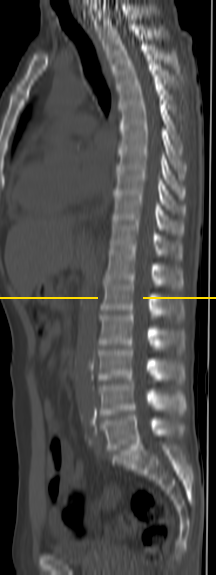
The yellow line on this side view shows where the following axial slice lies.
The line crosses the L1 vertebral body.
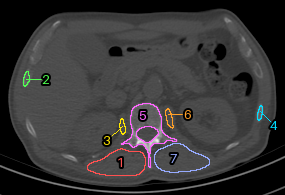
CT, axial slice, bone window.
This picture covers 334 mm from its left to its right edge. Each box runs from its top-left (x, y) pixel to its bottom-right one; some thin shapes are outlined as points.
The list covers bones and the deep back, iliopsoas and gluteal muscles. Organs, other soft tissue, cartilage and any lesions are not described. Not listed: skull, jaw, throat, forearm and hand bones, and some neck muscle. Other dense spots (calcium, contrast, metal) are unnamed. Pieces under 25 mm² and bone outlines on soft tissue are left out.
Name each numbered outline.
1: right deep back muscles
2: right 9th rib
3: right psoas
4: left 10th rib
5: L1 vertebra
6: left psoas
7: left deep back muscles
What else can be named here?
Left 8th rib: (247, 49) to (251, 55)
Left 9th rib: (255, 64) to (262, 78)
Left 11th rib: (226, 142) to (238, 149)
Right 10th rib: (26, 119) to (35, 136)
Right 11th rib: (62, 154) to (76, 161)